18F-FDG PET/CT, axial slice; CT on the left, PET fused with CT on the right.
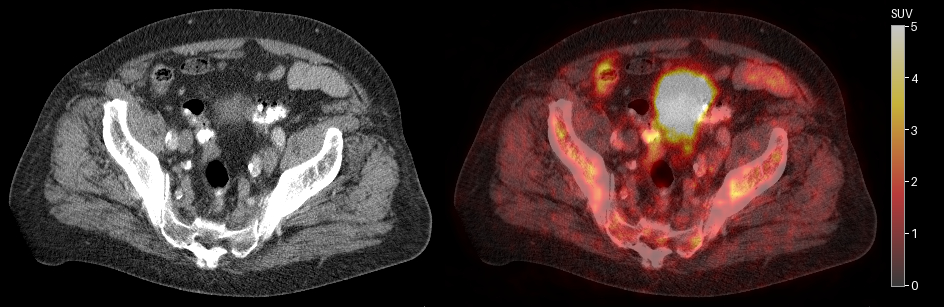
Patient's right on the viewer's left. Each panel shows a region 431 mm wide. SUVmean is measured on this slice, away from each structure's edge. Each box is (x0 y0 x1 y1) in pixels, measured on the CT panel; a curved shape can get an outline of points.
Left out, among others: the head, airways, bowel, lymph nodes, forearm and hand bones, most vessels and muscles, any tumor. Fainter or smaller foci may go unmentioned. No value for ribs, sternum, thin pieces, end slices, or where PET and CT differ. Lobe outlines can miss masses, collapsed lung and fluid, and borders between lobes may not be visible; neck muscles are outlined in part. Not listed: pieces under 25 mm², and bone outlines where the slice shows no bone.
Pelvic level.
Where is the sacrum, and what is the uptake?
Outline 166,184 168,206 178,222 191,225 199,218 236,232 247,229 256,221 256,231 259,230 256,246 244,257 238,257 231,251 234,239 222,237 217,244 227,252 220,255 211,268 207,264 200,266 190,249 174,246 161,232 158,221 165,203; mean SUV 1.6.
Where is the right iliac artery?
At (166 130 177 149).
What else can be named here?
Left gluteus minimus: outline 357,139 367,142 368,151 356,175 338,191 315,198 315,193 339,177 346,164 349,144; mean SUV 0.7
Left iliac bone: outline 329,128 338,128 342,138 341,161 333,180 278,221 270,234 262,234 258,229 280,176 285,170 316,155 322,149; mean SUV 1.9
Left iliac vein: (263 145 277 171); mean SUV 1.4
Right iliopsoas muscle: (108 85 164 151); mean SUV 0.8
Left iliopsoas muscle: (283 115 354 164); mean SUV 0.8
Right iliac vein: (178 130 191 151)
Right gluteus maximus: (48 185 164 254); mean SUV 0.7
Left gluteus maximus: (251 225 374 269); mean SUV 0.7
Left iliac artery: (272 127 284 146)
Left gluteus medius: (298 152 394 224); mean SUV 0.8
Right gluteus medius: (54 110 130 200); mean SUV 0.8
Right iliac bone: (103 99 164 221); mean SUV 1.8
Right gluteus minimus: outline 86,102 94,102 99,107 102,137 122,168 124,178 118,177 92,149 86,123; mean SUV 0.6
There is also increased uptake at (210 72 267 136) (peak above the display maximum of SUV 5).